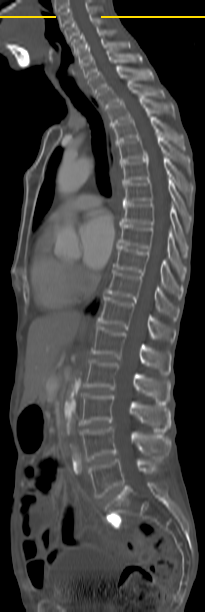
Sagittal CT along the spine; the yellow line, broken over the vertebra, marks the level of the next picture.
The line crosses the C3 vertebral body.
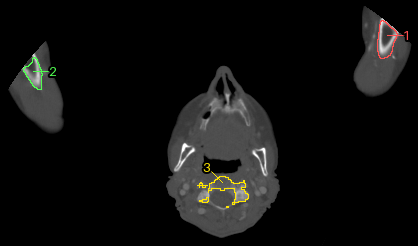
Axial CT, bone window.
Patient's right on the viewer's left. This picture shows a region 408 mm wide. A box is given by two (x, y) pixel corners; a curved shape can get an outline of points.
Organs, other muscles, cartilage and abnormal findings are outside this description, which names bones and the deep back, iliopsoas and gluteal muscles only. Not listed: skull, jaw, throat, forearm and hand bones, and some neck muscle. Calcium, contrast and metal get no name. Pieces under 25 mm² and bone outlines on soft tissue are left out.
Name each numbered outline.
1: left humerus
2: right humerus
3: C3 vertebra
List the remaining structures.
Part of C4: (197, 191)-(208, 199)